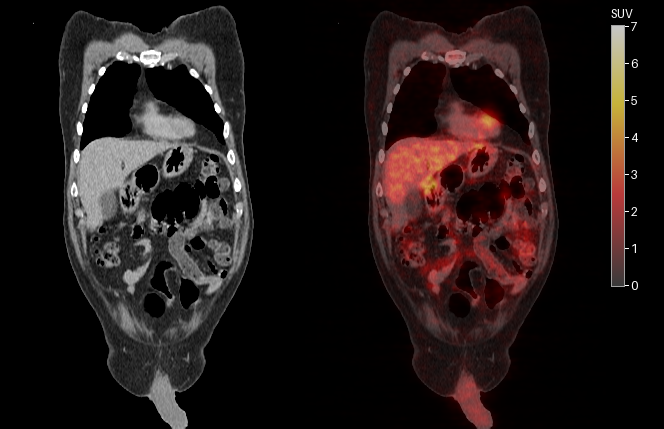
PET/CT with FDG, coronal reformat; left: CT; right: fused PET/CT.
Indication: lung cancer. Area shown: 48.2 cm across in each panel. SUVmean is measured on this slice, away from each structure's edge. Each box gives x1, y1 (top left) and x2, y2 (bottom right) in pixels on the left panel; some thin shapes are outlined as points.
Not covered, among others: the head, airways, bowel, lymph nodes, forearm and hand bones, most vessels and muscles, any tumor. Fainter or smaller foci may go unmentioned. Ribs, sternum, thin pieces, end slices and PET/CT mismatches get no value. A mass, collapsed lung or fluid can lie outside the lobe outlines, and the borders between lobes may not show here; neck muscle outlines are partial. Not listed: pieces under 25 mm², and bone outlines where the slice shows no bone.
The plane lies in the front part of the trunk.
Gallbladder x1=100 y1=191 x2=116 y2=220: SUVmean about 0.8. Liver x1=78 y1=137 x2=177 y2=229: SUVmean about 2.5. The right middle lobe is at x1=81 y1=99 x2=130 y2=145, SUVmean about 0.2. The left upper lobe is at x1=147 y1=66 x2=222 y2=141, SUVmean about 0.3. Right upper lobe x1=90 y1=62 x2=139 y2=102: SUVmean about 0.3. Stomach outline 178,144 191,148 191,160 187,168 177,175 164,175 161,169 156,186 152,190 142,192 131,211 124,209 125,204 134,203 134,193 131,192 131,187 129,186 133,170 147,163 160,170 164,164 165,154 170,148: SUVmean about 1.1; in or next to it: peak SUV 4.4 in this picture. The myocardium is at x1=173 y1=114 x2=196 y2=138, peak SUV 4.0 in this picture. Left ventricle: x1=181 y1=122 x2=191 y2=132. The right ventricle is at x1=136 y1=99 x2=181 y2=140, SUVmean about 1.4. The sternum is at x1=140 y1=51 x2=160 y2=66. Right ribs at x1=117 y1=52 x2=121 y2=59 and x1=98 y1=67 x2=104 y2=76 and x1=88 y1=84 x2=94 y2=95 and x1=82 y1=103 x2=86 y2=111 and x1=77 y1=124 x2=81 y2=134 and x1=74 y1=150 x2=78 y2=160 and x1=71 y1=182 x2=76 y2=194. Left ribs: x1=190 y1=69 x2=197 y2=78 and x1=205 y1=86 x2=210 y2=93 and x1=214 y1=105 x2=219 y2=111 and x1=223 y1=124 x2=227 y2=138 and x1=227 y1=150 x2=233 y2=162 and x1=235 y1=178 x2=240 y2=190.